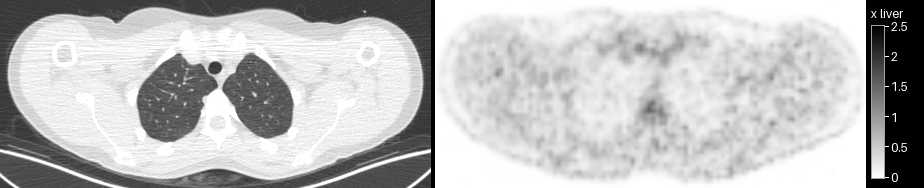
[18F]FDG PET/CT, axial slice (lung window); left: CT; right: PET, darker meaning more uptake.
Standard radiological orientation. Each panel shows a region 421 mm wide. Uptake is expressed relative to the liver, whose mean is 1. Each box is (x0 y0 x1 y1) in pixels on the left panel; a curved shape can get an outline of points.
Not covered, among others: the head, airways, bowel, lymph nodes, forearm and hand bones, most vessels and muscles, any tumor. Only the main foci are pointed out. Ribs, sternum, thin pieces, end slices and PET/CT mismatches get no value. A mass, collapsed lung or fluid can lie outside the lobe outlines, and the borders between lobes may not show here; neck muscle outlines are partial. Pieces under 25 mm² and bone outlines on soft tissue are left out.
The slice passes through the chest.
| Structure | Location | Uptake |
|---|---|---|
| left upper lobe | (223 55 291 136) | mean uptake 0.2 times the liver's |
| right upper lobe | (139 55 217 141) | mean uptake 0.2 times the liver's |
| left deep back muscles | (224 136 249 155) | mean uptake 0.5 times the liver's |
| right deep back muscles | (187 136 215 155) | mean uptake 0.4 times the liver's |
| left clavicle | (228 32 247 50) | mean uptake 0.7 times the liver's |
| right clavicle | (177 31 197 50) | mean uptake 0.8 times the liver's |
| left humerus | (356 41 379 65) | mean uptake 0.4 times the liver's |
| right humerus | (52 40 77 67) | mean uptake 0.4 times the liver's |
| left scapula | outline 342,98 352,98 354,102 340,112 334,127 314,148 311,160 294,163 297,155 307,151 332,126 336,118 338,100 | - |
| right scapula | outline 79,92 91,94 99,127 118,147 131,155 131,164 116,159 112,144 97,127 90,109 76,98 | - |
| sternum | (217 29 231 41) | - |
| vertebrae (parts of two levels) | (208 89 226 99) and (200 100 236 145) | - |
| right ribs | (156 49 175 67) and (128 89 136 105) and (137 129 144 139) and (159 142 173 155) | - |
| left ribs | (256 48 275 68) and (291 91 300 104) and (231 108 236 118) and (288 128 295 138) and (259 137 276 151) | - |